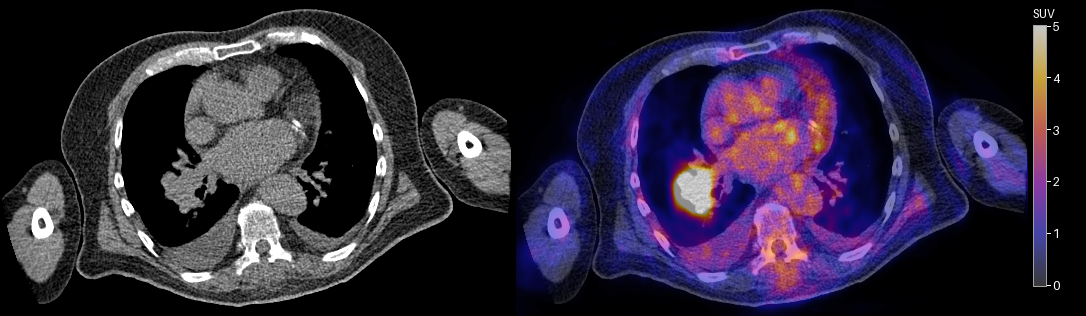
[18F]FDG PET/CT, axial slice; CT on the left, PET fused with CT on the right.
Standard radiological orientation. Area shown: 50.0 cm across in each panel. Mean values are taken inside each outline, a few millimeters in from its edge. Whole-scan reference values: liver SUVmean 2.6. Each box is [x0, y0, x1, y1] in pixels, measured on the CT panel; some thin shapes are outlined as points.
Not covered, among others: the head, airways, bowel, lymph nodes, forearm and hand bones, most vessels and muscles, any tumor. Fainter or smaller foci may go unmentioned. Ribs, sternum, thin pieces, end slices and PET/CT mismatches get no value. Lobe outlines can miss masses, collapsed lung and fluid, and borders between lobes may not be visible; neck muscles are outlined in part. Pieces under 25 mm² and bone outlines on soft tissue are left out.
Thoracic level.
Structures:
Lower lobe of the left lung: [298, 141, 376, 235]; mean SUV 0.9, well below the liver
Lower lobe of the right lung: [123, 170, 237, 243]; mean SUV 0.9, well below the liver
Middle lobe of the right lung: [131, 90, 199, 175]; mean SUV 0.7, well below the liver
Upper lobe of the left lung: [277, 45, 373, 156]; mean SUV 0.4, well below the liver
Upper lobe of the right lung: outline 177,67 203,67 203,70 190,80 190,89 174,90 154,102 143,124 142,140 131,151 130,173 123,173 123,121 127,105 143,82; mean SUV 0.5, well below the liver
Heart muscle: [284, 93, 319, 121]
Left atrium: [214, 121, 293, 178]; mean SUV 2.7, similar to the liver
Right atrium: [186, 85, 202, 116]
Aorta: [203, 80, 253, 123] and [260, 174, 307, 215]; mean SUV 2.6, similar to the liver
Right ventricular outflow tract where it becomes the main pulmonary artery: [241, 65, 282, 96]; mean SUV 1.5, below the liver
Left paraspinal muscles: [271, 261, 317, 281]; mean SUV 1.8
Right paraspinal muscles: [217, 264, 263, 287]; mean SUV 1.4
Left humerus: [458, 131, 481, 158]; mean SUV 1.2
Right humerus: [32, 208, 52, 239]; mean SUV 1.4
Sternum: [213, 39, 256, 59]
Vertebra: [235, 204, 291, 273]; mean SUV 2.4
Right ribs: [115, 121, 122, 147] and [115, 174, 122, 187] and [123, 201, 133, 215] and [138, 231, 157, 257] and [183, 273, 211, 281]
Left ribs: [355, 79, 367, 101] and [374, 124, 382, 141] and [377, 157, 385, 175] and [366, 193, 377, 224] and [323, 245, 354, 260]
There is a focus of increased uptake in the right lung field, in or next to the lower lobe of the right lung (peak above the display maximum of SUV 5), at [157, 165, 198, 216].